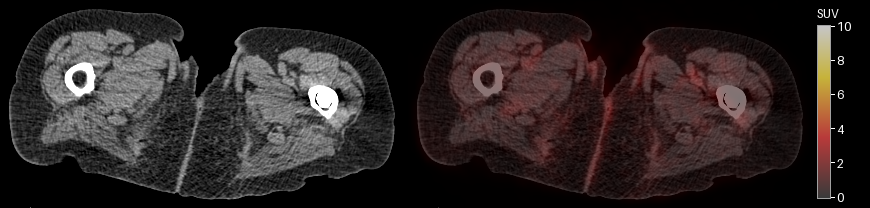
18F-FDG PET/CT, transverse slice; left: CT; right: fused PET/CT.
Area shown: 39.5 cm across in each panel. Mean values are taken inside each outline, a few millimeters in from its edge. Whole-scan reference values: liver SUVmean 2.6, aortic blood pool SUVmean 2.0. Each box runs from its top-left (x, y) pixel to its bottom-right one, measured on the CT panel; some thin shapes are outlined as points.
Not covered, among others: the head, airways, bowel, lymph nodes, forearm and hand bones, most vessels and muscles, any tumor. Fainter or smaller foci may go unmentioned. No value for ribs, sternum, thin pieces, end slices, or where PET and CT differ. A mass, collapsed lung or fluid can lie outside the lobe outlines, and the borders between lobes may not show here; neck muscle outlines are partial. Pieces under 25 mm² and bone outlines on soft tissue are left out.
Level of the upper thighs, below the pelvic bones.
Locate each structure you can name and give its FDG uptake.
[{"structure": "left gluteus maximus", "location": "(248, 129) to (332, 174)", "uptake": "SUVmean about 0.5"}, {"structure": "right gluteus maximus", "location": "(51, 110) to (123, 152)", "uptake": "SUVmean about 0.6"}, {"structure": "left femur", "location": "(308, 84) to (337, 118)", "uptake": "SUVmean about 0.6"}, {"structure": "right femur", "location": "(65, 62) to (94, 96)", "uptake": "SUVmean about 0.7"}]